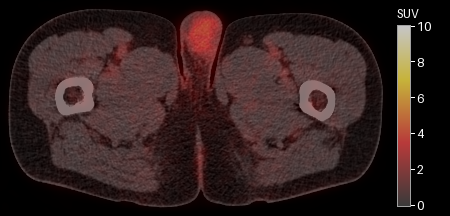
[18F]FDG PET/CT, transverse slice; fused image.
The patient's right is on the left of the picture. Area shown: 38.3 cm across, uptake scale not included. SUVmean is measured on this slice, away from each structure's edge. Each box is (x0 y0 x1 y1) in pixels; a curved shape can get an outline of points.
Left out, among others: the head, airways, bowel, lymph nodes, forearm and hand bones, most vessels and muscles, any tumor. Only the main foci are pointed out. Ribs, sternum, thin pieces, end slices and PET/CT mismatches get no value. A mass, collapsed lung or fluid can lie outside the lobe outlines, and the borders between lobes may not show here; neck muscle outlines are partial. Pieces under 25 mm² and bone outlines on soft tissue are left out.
Upper thighs.
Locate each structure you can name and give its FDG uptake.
Anatomy and uptake:
- Left gluteus maximus: (259 131 337 182); SUVmean 0.6
- Right gluteus maximus: (55 128 152 188); SUVmean 0.6
- Left femur: (299 80 335 121); SUVmean 0.9
- Right femur: (55 77 94 115); SUVmean 0.8